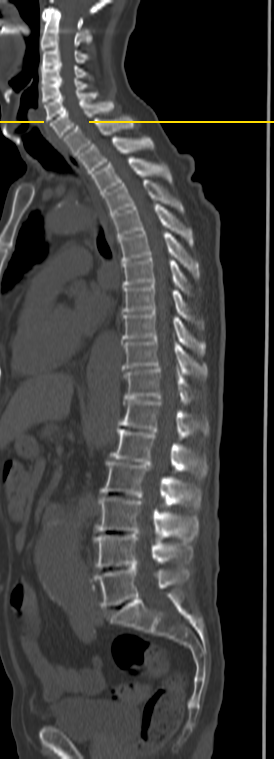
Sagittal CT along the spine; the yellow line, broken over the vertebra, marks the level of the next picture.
The line crosses the C7 vertebral body.
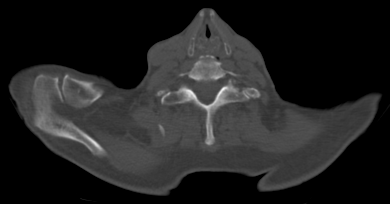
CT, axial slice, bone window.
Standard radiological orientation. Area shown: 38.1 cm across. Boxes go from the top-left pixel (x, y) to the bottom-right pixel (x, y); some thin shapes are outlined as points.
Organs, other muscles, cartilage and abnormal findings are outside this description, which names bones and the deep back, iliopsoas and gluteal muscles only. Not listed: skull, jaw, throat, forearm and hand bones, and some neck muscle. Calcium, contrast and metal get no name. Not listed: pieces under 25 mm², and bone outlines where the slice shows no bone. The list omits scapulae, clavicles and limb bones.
On this slice:
C7: (180, 60) to (236, 79)
Part of T1: outline (224, 85) (239, 88) (248, 99) (224, 102) (214, 110) (211, 114) (213, 144) (204, 141) (207, 111) (203, 107) (193, 101) (161, 102) (164, 94) (186, 87) (201, 103) (208, 105)
Left rib 1: (243, 88) to (260, 97)
Right rib 1: (158, 89) to (168, 96)
Left paraspinal muscles (part): (217, 113) to (240, 141)
Right paraspinal muscles (part): (171, 108) to (200, 139)